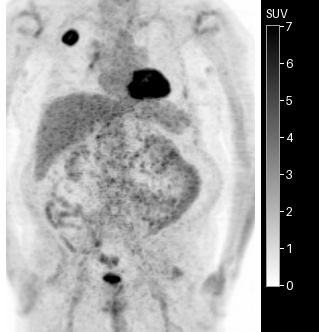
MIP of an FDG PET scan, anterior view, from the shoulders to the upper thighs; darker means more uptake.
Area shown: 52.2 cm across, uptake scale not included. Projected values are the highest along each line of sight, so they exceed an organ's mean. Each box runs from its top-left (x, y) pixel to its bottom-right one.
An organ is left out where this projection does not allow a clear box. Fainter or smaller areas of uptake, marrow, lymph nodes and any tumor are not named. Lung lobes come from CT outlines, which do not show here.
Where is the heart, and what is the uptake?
At (95, 62) to (171, 104); peak above SUV 7, the top of the scale.
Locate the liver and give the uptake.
At (27, 91) to (139, 189); projected value about SUV 3.4.
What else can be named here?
Right kidney: (63, 140) to (93, 188); peak SUV 4.4 in this picture
Spleen: (133, 96) to (192, 135); projected value about SUV 2.7
Urinary bladder: (98, 263) to (124, 288); peak above SUV 7, the top of the scale
Left kidney: (140, 130) to (172, 180); peak SUV 5.2 in this picture
Focal uptake in the right lung field, in or next to the right upper lobe, at (60, 28) to (79, 47): peak above SUV 7, the top of the scale. There is a focus of increased uptake in the chest, right of the midline (peak SUV 4.6 in this picture), at (93, 52) to (99, 59).
Further areas of uptake project over the abdomen or pelvis at (110, 300) to (117, 315), (165, 150) to (178, 159), (99, 254) to (107, 263), (94, 239) to (99, 246) and (111, 259) to (116, 266); brightest of these: peak SUV 5.2 in this picture.